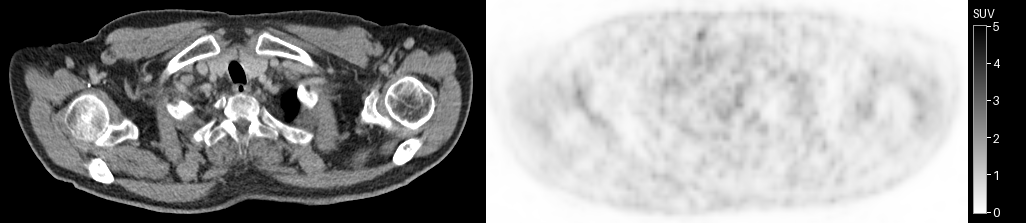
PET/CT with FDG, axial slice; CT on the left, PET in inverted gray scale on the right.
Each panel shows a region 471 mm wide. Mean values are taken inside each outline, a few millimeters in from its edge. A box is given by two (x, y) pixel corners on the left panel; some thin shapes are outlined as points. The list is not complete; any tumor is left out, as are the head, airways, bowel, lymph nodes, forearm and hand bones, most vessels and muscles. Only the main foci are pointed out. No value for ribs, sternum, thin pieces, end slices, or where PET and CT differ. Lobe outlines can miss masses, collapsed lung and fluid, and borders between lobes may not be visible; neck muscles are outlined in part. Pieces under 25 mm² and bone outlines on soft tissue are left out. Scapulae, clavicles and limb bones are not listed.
The slice passes through the thoracic inlet.
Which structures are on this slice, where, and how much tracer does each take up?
The upper lobe of the left lung is at (283, 93)-(298, 117). Left paraspinal muscles, (249, 138)-(281, 166), mean SUV 0.7. The right paraspinal muscles are at (208, 138)-(236, 166), mean SUV 0.7. Vertebrae (parts of two levels) (225, 95)-(258, 119) and (249, 116)-(278, 139) and (205, 120)-(234, 145) and (228, 130)-(238, 140): mean SUV 1.2. Right ribs at (168, 101)-(193, 119) and (216, 101)-(222, 106) and (194, 121)-(214, 140). Left ribs: (297, 87)-(316, 106) and outline (262, 111) (285, 126) (310, 133) (310, 139) (307, 142) (292, 142) (281, 129) (263, 120).